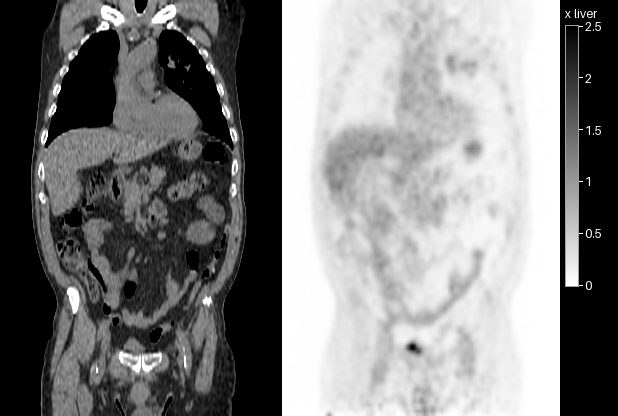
FDG PET/CT, coronal reformat; left: CT; right: PET, darker meaning more uptake.
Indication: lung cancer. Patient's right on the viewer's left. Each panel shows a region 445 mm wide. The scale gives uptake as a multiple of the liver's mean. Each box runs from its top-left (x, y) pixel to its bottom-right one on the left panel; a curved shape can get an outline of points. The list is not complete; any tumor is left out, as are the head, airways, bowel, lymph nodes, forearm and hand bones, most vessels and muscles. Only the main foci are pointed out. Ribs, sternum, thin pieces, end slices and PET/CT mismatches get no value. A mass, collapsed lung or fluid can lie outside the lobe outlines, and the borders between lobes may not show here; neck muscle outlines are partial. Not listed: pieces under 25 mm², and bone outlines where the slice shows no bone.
The plane lies in the middle of the trunk.
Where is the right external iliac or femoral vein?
At (99, 332) to (110, 368).
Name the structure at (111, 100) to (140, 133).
Right atrium, about 0.6 x liver.
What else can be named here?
Bladder: (125, 344) to (140, 352)
Upper lobe of the left lung: (158, 31) to (220, 121); about 0.2 x liver
Right pubis: (119, 350) to (140, 371); about 0.6 x liver
Left iliac bone: (204, 297) to (210, 306)
Left ventricle: (150, 100) to (192, 133); about 0.6 x liver
Portal or splenic vein: (146, 188) to (150, 190)
Heart muscle: outline (164, 94) (177, 94) (178, 97) (182, 97) (183, 100) (193, 106) (198, 124) (196, 130) (190, 133) (189, 137) (161, 137) (161, 134) (153, 130) (149, 124) (149, 122) (160, 122) (163, 128) (166, 128) (167, 131) (174, 131) (175, 134) (180, 134) (181, 131) (188, 131) (193, 124) (191, 113) (181, 102) (175, 102) (174, 99) (170, 99) (169, 102) (164, 103) (162, 108) (156, 108) (156, 100) (158, 97) (163, 97); about 0.7 x liver
Left femoral vein: (176, 344) to (183, 365)
Pancreas: (122, 178) to (145, 221) and (148, 166) to (165, 190); about 0.7 x liver
Right ribs: (97, 25) to (108, 30) and (81, 38) to (88, 43) and (69, 50) to (76, 58) and (60, 69) to (67, 74) and (54, 84) to (59, 96) and (49, 106) to (55, 115) and (41, 131) to (47, 143) and (38, 163) to (43, 177)
Right external iliac or femoral artery: (98, 322) to (108, 340)
Lower lobe of the left lung: (204, 106) to (232, 146); about 0.1 x liver
Stomach with its contents: (178, 138) to (201, 162); about 0.9 x liver
Left lobe of the thyroid: (139, 0) to (155, 21)
Right clavicle: (101, 6) to (123, 24); about 0.5 x liver
Upper lobe of the right lung: (60, 31) to (119, 93); about 0.2 x liver
Left iliopsoas muscle: (193, 310) to (209, 346)
Left clavicle: (153, 6) to (175, 24); about 0.2 x liver
Lower lobe of the right lung: outline (65, 122) (100, 122) (100, 124) (97, 124) (96, 127) (88, 127) (87, 124) (81, 124) (80, 127) (68, 127) (67, 130) (61, 130) (60, 133) (57, 133) (56, 137) (45, 146) (51, 125) (64, 125)
Aorta: (128, 44) to (155, 74) and (130, 103) to (150, 115); about 0.7 x liver
Pulmonary artery: (139, 72) to (153, 90); about 0.8 x liver
Liver: (45, 128) to (163, 215); here 0.9 times the whole liver's mean
Right iliac bone: (67, 288) to (78, 312); about 0.5 x liver
Right ventricle: (136, 122) to (160, 140); about 0.6 x liver
Middle lobe of the right lung: (51, 94) to (114, 124); about 0.2 x liver
Right femoral artery: (91, 363) to (97, 374)
Left pubis: (142, 353) to (160, 371); about 0.6 x liver
Right lobe of the thyroid: (124, 0) to (138, 24)
Left ribs: (167, 22) to (179, 30) and (187, 38) to (194, 43) and (199, 50) to (207, 55) and (207, 66) to (214, 74) and (217, 84) to (222, 96) and (222, 106) to (229, 118) and (230, 128) to (236, 143) and (232, 160) to (237, 174)
Right iliopsoas muscle: (74, 310) to (97, 362); about 0.3 x liver
Left external iliac or femoral artery: (177, 332) to (190, 371)